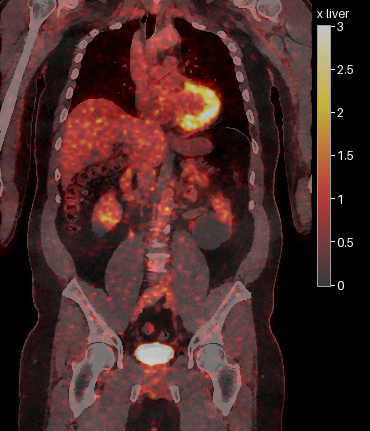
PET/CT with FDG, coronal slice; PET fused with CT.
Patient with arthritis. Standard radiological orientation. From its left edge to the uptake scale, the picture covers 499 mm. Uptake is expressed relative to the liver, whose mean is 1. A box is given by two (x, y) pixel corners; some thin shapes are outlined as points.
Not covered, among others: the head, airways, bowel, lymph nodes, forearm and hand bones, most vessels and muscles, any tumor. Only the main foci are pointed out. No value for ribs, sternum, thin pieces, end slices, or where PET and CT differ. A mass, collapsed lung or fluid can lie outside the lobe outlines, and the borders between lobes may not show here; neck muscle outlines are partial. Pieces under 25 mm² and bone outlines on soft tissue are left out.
The plane lies in the middle of the trunk.
Bladder, (138, 346)-(169, 360), peak above the display maximum of 3 x liver. Left kidney: (212, 196)-(231, 240). Right kidney (91, 192)-(121, 233): about 1.1 x liver. The liver is at (61, 99)-(167, 188), mean uptake on this slice 1.0 times the whole liver's mean. Lower lobe of the left lung at outline (219, 122) (234, 122) (238, 125) (247, 126) (249, 135) (233, 125) (218, 124). The lower lobe of the right lung is at (118, 102)-(132, 110) and (69, 106)-(72, 109). The middle lobe of the right lung is at (71, 72)-(132, 105), about 0.3 x liver. Upper lobe of the left lung, (175, 17)-(247, 125), about 0.2 x liver. Upper lobe of the right lung (77, 21)-(137, 75): about 0.2 x liver. The pancreas is at (182, 159)-(213, 173), about 0.9 x liver. The stomach with its contents is at (174, 136)-(212, 154), about 0.5 x liver. Heart muscle outline (191, 84) (201, 84) (209, 87) (219, 101) (217, 119) (213, 123) (196, 130) (185, 129) (173, 120) (174, 116) (185, 124) (196, 125) (208, 120) (212, 115) (213, 102) (207, 93) (201, 89) (183, 91) (185, 86): about 2.1 x liver. Left atrium: (172, 92)-(179, 101) and (165, 82)-(174, 88). The right atrium is at (136, 90)-(163, 119), about 0.8 x liver. Left ventricle, (171, 90)-(212, 124), about 1.6 x liver. The aorta is at (145, 30)-(179, 60) and (157, 177)-(173, 225) and (158, 90)-(163, 96), about 0.9 x liver. The left iliac vein is at outline (164, 281) (170, 282) (170, 289) (177, 310) (176, 314) (173, 313) (167, 303) (165, 292) (158, 288), about 1.0 x liver. Right iliac vein: outline (146, 289) (149, 289) (150, 291) (140, 307) (139, 313) (132, 321) (131, 311). IVC (136, 164)-(153, 199) and (145, 117)-(160, 130): about 0.8 x liver. The portal or splenic vein is at (122, 144)-(135, 158) and (180, 170)-(186, 175), about 0.7 x liver. Pulmonary artery (148, 56)-(176, 76): about 0.8 x liver. The left gluteus medius is at (232, 300)-(252, 359), about 0.3 x liver. The right gluteus medius is at (52, 307)-(74, 366), about 0.3 x liver. Left gluteus minimus, (223, 309)-(237, 359), about 0.3 x liver. The right gluteus minimus is at (72, 302)-(86, 355), about 0.2 x liver. The left iliopsoas muscle is at (172, 231)-(231, 329), about 0.3 x liver. The right iliopsoas muscle is at (80, 232)-(142, 329), about 0.2 x liver. The left iliac bone and acetabulum are at outline (236, 281) (242, 282) (249, 291) (249, 296) (236, 301) (226, 312) (220, 329) (223, 343) (220, 346) (207, 345) (200, 350) (194, 350) (193, 364) (189, 368) (189, 342) (196, 331) (206, 324) (219, 308), about 0.3 x liver. Left ischiopubic ramus, (168, 384)-(179, 401), about 0.2 x liver. Right iliac bone and acetabulum, outline (71, 279) (75, 279) (92, 309) (120, 340) (120, 368) (117, 365) (118, 357) (106, 346) (91, 345) (89, 343) (90, 329) (84, 312) (76, 300) (63, 294) (65, 286), about 0.3 x liver. The right ischiopubic ramus is at (130, 384)-(139, 400). Left femur (196, 344)-(240, 416): about 0.1 x liver. The right femur is at (68, 342)-(113, 418), about 0.1 x liver. The left humerus is at (257, 0)-(281, 23) and (309, 174)-(311, 191), about 0.2 x liver. Right humerus outline (28, 0) (55, 0) (56, 5) (43, 19) (34, 36) (34, 41) (22, 72) (22, 78) (17, 87) (17, 94) (15, 95) (8, 124) (1, 140) (0, 149) (0, 110) (5, 92) (18, 63) (18, 57) (23, 50) (28, 31) (30, 19): about 0.2 x liver. Left scapula, (234, 0)-(259, 19), about 0.4 x liver. The right scapula is at (57, 0)-(78, 9), about 0.4 x liver. Vertebrae (parts of two levels) at (152, 240)-(162, 245) and (147, 252)-(168, 270). The right ribs are at (110, 22)-(120, 28) and (90, 29)-(97, 35) and (79, 40)-(86, 46) and (75, 54)-(81, 61) and (71, 69)-(78, 78) and (66, 87)-(72, 98) and (60, 109)-(67, 121) and (55, 137)-(60, 149) and (55, 169)-(59, 179) and (55, 195)-(59, 201). Left ribs at (192, 22)-(204, 28) and (216, 30)-(225, 36) and (228, 44)-(235, 50) and (232, 56)-(239, 64) and (235, 71)-(242, 81) and (243, 90)-(248, 100) and (247, 110)-(252, 123) and (251, 139)-(257, 153) and (250, 171)-(253, 183) and (249, 200)-(253, 209).
On PET there is increased uptake at (102, 217)-(105, 219), in or next to the right kidney (up to 2.1 x liver). The bladder's area of uptake on PET is larger than its outline on the CT.